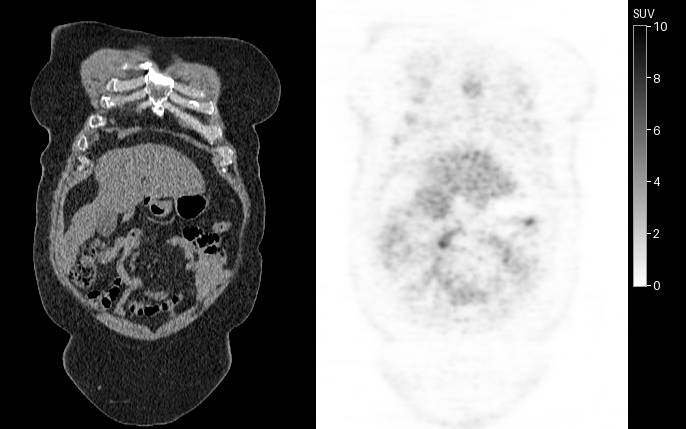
PET/CT with FDG, coronal reformat; CT on the left, PET in inverted gray scale on the right.
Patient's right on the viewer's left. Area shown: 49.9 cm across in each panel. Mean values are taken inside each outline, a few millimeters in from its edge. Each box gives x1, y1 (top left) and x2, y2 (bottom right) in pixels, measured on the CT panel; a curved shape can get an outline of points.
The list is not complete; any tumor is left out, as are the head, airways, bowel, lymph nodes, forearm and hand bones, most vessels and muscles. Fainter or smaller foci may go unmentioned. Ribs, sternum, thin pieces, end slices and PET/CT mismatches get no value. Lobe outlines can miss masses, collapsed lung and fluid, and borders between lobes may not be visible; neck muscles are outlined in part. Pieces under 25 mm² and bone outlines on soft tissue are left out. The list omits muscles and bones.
The plane lies in the front part of the trunk.
| Structure | Location | Uptake |
|---|---|---|
| gallbladder | x1=96 y1=212 x2=116 y2=235 | SUVmean 1.4 |
| liver | outline 148,142 149,144 167,146 187,157 201,174 204,184 203,192 181,194 180,196 159,196 158,198 143,196 134,207 121,213 102,211 97,215 93,235 79,245 74,263 68,271 63,271 60,262 55,256 56,247 63,239 75,212 84,204 92,202 98,194 98,184 94,179 94,169 99,157 108,150 129,148 130,146 147,144 | SUVmean 2.3 outside the focus |
| stomach | x1=148 y1=193 x2=208 y2=220 | SUVmean 0.6 |
There is a focus of increased uptake in the liver (peak SUV 4.5 in this picture), at x1=123 y1=208 x2=126 y2=211.
Further areas of uptake in the abdomen or pelvis: x1=122 y1=232 x2=135 y2=248 and x1=210 y1=219 x2=215 y2=224; highest among them: peak SUV 6.6 in this picture.